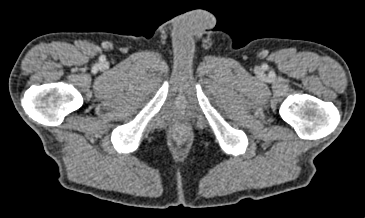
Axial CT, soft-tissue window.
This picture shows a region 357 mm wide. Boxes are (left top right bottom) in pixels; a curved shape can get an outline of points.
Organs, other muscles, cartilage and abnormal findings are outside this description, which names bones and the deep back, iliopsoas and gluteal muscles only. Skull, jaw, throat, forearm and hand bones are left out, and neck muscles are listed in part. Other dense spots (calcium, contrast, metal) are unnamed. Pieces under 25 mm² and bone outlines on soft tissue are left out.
Pelvis.
Left ischiopubic ramus and ischium: outline 196,84 224,122 246,135 243,153 227,153 221,147 199,105. The right ischiopubic ramus and ischium are at outline 165,81 166,97 144,126 137,147 127,153 116,150 112,142 113,131 134,120. Left femur at (280 94 338 139). Right femur at (22 82 82 125). Left gluteus maximus at (202 141 304 196). Right gluteus maximus at (56 132 160 194). Left iliopsoas muscle at (273 81 289 96). Right iliopsoas muscle at (71 74 89 88).